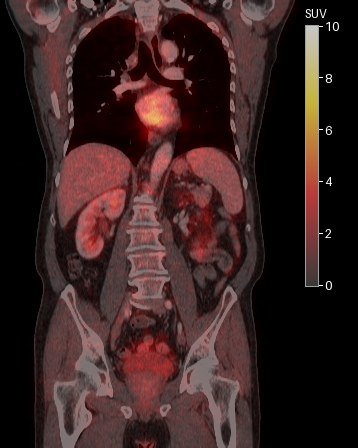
FDG PET/CT, coronal slice; PET fused with CT.
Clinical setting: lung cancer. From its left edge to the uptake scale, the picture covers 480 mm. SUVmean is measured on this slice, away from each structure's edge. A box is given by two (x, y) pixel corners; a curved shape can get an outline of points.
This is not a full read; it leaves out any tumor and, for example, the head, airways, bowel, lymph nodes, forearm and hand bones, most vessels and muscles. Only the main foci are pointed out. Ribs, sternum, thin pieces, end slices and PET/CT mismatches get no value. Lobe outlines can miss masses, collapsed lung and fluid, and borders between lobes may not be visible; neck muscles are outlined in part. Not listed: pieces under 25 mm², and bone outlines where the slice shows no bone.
The plane lies in the middle of the trunk.
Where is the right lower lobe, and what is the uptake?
At (66, 94)-(146, 164); SUVmean 0.6, well below the liver.
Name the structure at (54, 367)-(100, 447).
Right femur, SUVmean 0.5.
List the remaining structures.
Right kidney: (76, 189)-(125, 258); SUVmean 2.5, above the liver
Right iliopsoas: outline (124, 214) (126, 214) (126, 220) (123, 221) (123, 233) (126, 238) (126, 245) (123, 247) (123, 256) (126, 259) (126, 288) (102, 338) (82, 318) (80, 309) (77, 306) (77, 298) (93, 307) (98, 313) (102, 312) (101, 291) (110, 259) (112, 258) (112, 249) (115, 245) (118, 225); SUVmean 0.6
Left iliac vein: (152, 304)-(164, 314)
Right iliac vein: outline (126, 298) (128, 298) (128, 308) (123, 311) (118, 335) (112, 338) (110, 335) (112, 326) (117, 320) (122, 304); SUVmean 1.1, below the liver
Left humerus: (240, 0)-(273, 20); SUVmean 0.4
Urinary bladder: (123, 352)-(172, 376); peak SUV 3.5 in this picture
Pancreas: (190, 189)-(210, 207); SUVmean 1.8, similar to the liver
Pulmonary artery: (164, 67)-(182, 80) and (118, 82)-(142, 91); SUVmean 1.7, similar to the liver
Right ribs: outline (117, 0) (119, 2) (122, 2) (123, 5) (126, 6) (124, 8) (120, 8) (116, 12) (112, 12) (107, 18) (105, 18) (106, 13) (109, 9) (116, 5) and (79, 28)-(89, 38) and (70, 45)-(75, 51) and (65, 56)-(71, 63) and (66, 67)-(71, 76) and (68, 82)-(71, 95) and (68, 101)-(72, 111) and (70, 118)-(73, 128) and (63, 141)-(67, 156) and (55, 174)-(58, 186) and (51, 214)-(54, 224)
Right ilium and acetabulum: outline (66, 285) (71, 285) (72, 287) (76, 310) (101, 341) (108, 369) (109, 383) (111, 384) (111, 396) (99, 395) (98, 388) (103, 381) (101, 378) (99, 380) (90, 370) (80, 370) (76, 366) (76, 362) (82, 353) (82, 336) (70, 309) (61, 297) (61, 292); SUVmean 0.8
Left ilium and acetabulum: outline (228, 285) (236, 294) (236, 299) (225, 313) (214, 337) (213, 351) (217, 363) (215, 364) (215, 366) (204, 366) (203, 368) (199, 368) (190, 376) (188, 374) (186, 377) (186, 381) (188, 384) (190, 384) (193, 391) (192, 389) (190, 393) (188, 393) (187, 391) (183, 391) (182, 393) (180, 393) (179, 386) (183, 376) (185, 360) (188, 357) (190, 347) (218, 316) (221, 304) (223, 303) (223, 292); SUVmean 0.7
Left atrium: (137, 92)-(172, 126); SUVmean 4.2, well above the liver
Right upper lobe: (72, 17)-(134, 95); SUVmean 0.5, well below the liver
Left ribs: (166, 0)-(192, 14) and (207, 22)-(217, 31) and (223, 37)-(227, 46) and (228, 51)-(233, 59) and (230, 64)-(234, 74) and (230, 82)-(234, 93) and (230, 99)-(234, 111) and (230, 120)-(234, 132) and (235, 146)-(238, 160) and (243, 178)-(246, 188)
Left iliopsoas: outline (165, 223) (169, 225) (172, 243) (189, 274) (194, 294) (195, 318) (199, 319) (204, 313) (213, 309) (220, 298) (217, 316) (203, 330) (203, 333) (192, 342) (185, 335) (185, 326) (171, 291) (171, 274) (165, 263) (167, 247) (161, 239) (161, 232); SUVmean 0.7
Liver: (57, 142)-(129, 228); SUVmean 2.0
Right clavicle: (81, 0)-(93, 6)
Spleen: (185, 148)-(242, 213); SUVmean 1.9, similar to the liver
Right inferior pubic (ischiopubic) ramus: (121, 405)-(131, 417)
Vertebrae (parts of 7 levels): (134, 0)-(158, 16) and (139, 17)-(156, 31) and (134, 195)-(151, 201) and (129, 206)-(158, 224) and (126, 229)-(163, 250) and (127, 253)-(166, 276) and (129, 277)-(169, 297); SUVmean 1.2
Right humerus: (26, 0)-(58, 23); SUVmean 0.8
Left clavicle: (209, 0)-(214, 3)
Left external iliac vein: (176, 334)-(184, 344)
Right gluteus medius: (44, 300)-(67, 383); SUVmean 0.8
Left upper lobe: (162, 15)-(229, 104); SUVmean 0.5, well below the liver
Stomach: (173, 159)-(187, 173); SUVmean 2.2, similar to the liver
Right gluteus minimus: (58, 315)-(81, 378); SUVmean 0.9
Left gluteus minimus: (216, 319)-(233, 374); SUVmean 1.0
Left iliac artery: (165, 300)-(172, 308) and (177, 322)-(181, 333)
Portal and splenic vein: (204, 186)-(210, 190)
Sacrum: (132, 302)-(147, 308)
Left scapula: (240, 13)-(251, 25) and (223, 0)-(231, 8)
Aorta: (150, 142)-(172, 188) and (161, 41)-(176, 59); SUVmean 2.0, similar to the liver
Left gluteus medius: (228, 304)-(246, 370); SUVmean 1.0
Left femur: (190, 364)-(238, 447); SUVmean 0.5
Right adrenal gland: (119, 176)-(128, 186)
Right middle lobe: (77, 88)-(115, 98)
Left inferior pubic (ischiopubic) ramus: (159, 403)-(169, 415)
Left lower lobe: (173, 94)-(236, 156); SUVmean 0.6, well below the liver
Right scapula: (51, 92)-(59, 117) and (46, 15)-(59, 33) and (68, 0)-(75, 12); SUVmean 1.0
Right iliac artery: (124, 309)-(128, 316)
On PET there is increased uptake at (90, 240)-(92, 245) and (112, 199)-(115, 205), in or next to the right kidney (highest among them: peak SUV 4.4 in this picture).